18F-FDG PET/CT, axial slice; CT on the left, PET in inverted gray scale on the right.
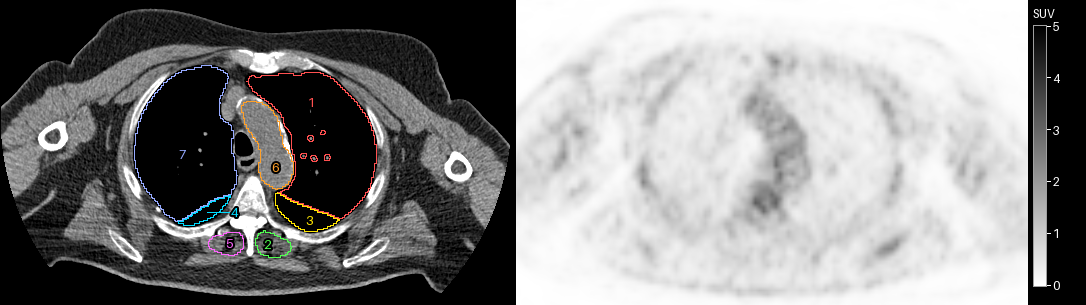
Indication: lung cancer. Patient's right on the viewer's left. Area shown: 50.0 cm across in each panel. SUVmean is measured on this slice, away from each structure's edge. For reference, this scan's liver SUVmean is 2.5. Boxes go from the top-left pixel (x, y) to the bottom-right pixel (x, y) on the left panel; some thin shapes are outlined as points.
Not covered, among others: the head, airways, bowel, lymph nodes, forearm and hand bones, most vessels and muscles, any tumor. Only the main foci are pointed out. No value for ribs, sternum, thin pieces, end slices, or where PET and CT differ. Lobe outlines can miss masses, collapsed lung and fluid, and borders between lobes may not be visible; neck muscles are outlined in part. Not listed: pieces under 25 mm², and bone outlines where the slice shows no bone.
The slice passes through the chest.
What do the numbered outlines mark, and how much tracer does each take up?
1: left upper lobe, SUVmean 0.5, well below the liver
2: left deep back muscles, SUVmean 0.8
3: left lower lobe, SUVmean 0.6, well below the liver
4: right lower lobe
5: right deep back muscles, SUVmean 0.7
6: aorta, SUVmean 1.7, below the liver
7: right upper lobe, SUVmean 0.5, well below the liver
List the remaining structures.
Left humerus: (445, 152) to (471, 181); SUVmean 1.0
Right humerus: (38, 121) to (67, 150); SUVmean 1.2
Left scapula: outline (379, 239) (386, 240) (386, 245) (380, 252) (348, 266) (344, 264) (345, 260) (357, 256); SUVmean 1.9
Right scapula: outline (111, 233) (124, 239) (139, 254) (140, 260) (137, 261) (124, 253) (113, 240)
Sternum: (247, 52) to (279, 72)
Vertebrae (parts of two levels): (234, 178) to (267, 211) and (231, 216) to (266, 230) and (244, 223) to (255, 254) and (218, 228) to (227, 235); SUVmean 2.4
Right ribs: outline (163, 76) (163, 80) (143, 105) (134, 128) (129, 132) (132, 116) (141, 98) and (124, 167) to (140, 198) and outline (232, 208) (228, 219) (211, 234) (193, 237) (171, 234) (155, 220) (162, 219) (188, 229) (221, 220)
Left ribs: (315, 64) to (330, 74) and (368, 109) to (382, 146) and (366, 175) to (382, 206) and outline (267, 211) (279, 225) (309, 235) (347, 226) (327, 240) (301, 240) (288, 236) (280, 227) (273, 225) (266, 216)